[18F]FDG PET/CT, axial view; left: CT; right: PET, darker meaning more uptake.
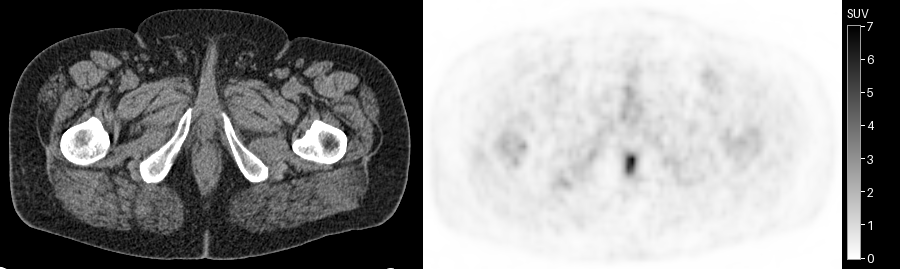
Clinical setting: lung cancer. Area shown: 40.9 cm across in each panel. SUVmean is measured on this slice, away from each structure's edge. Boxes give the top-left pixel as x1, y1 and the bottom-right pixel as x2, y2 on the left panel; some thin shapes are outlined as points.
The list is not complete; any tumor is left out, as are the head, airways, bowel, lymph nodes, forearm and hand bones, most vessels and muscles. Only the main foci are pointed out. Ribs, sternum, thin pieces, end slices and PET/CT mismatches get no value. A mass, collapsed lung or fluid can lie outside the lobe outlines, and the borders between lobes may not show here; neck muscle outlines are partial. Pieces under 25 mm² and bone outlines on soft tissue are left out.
The slice passes through the pelvis.
Structures:
Left gluteus maximus: x1=232 y1=170 x2=360 y2=229; SUVmean about 0.5
Right gluteus maximus: x1=52 y1=170 x2=181 y2=230; SUVmean about 0.6
Right iliopsoas: x1=96 y1=104 x2=107 y2=118
Left inferior pubic (ischiopubic) ramus and ischium: outline 222,113 231,122 238,141 268,170 263,180 249,180 239,169 225,133; SUVmean about 1.3
Right inferior pubic (ischiopubic) ramus and ischium: outline 189,108 188,132 174,154 168,172 155,183 145,181 139,167 141,162 175,135 179,121; SUVmean about 1.4
Left femur: x1=293 y1=120 x2=346 y2=163; SUVmean about 1.3
Right femur: x1=61 y1=117 x2=110 y2=164; SUVmean about 1.3
There is increased uptake outside the named organs at x1=203 y1=156 x2=211 y2=172 (peak SUV 6.8 in this picture).